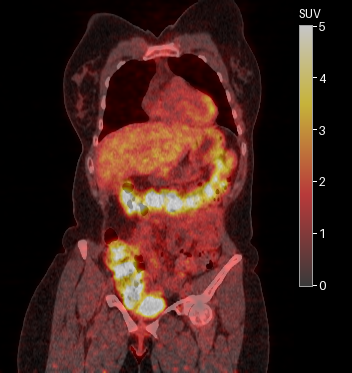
[18F]FDG PET/CT, coronal view; PET fused with CT.
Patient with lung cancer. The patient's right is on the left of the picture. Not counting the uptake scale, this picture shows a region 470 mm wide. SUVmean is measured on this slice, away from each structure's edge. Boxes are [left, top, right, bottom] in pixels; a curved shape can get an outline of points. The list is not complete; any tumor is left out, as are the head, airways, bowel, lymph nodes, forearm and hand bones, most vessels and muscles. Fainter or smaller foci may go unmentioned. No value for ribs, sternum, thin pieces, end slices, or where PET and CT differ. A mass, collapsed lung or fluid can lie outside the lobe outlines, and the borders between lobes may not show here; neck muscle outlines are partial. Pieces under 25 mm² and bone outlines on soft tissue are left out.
The plane lies in the front part of the trunk.
Anatomy and uptake:
- Urinary bladder: [127, 296, 164, 318]; peak above SUV 5, the top of the scale
- Gallbladder: [106, 178, 122, 194]; SUVmean 1.7, below the liver
- Liver: [93, 122, 205, 194]; SUVmean 2.4
- Left lower lobe: [231, 127, 235, 132]
- Right middle lobe: [100, 92, 147, 138]; SUVmean 0.5, well below the liver
- Left upper lobe: outline 187,54 198,58 216,75 224,92 234,126 229,128 218,123 217,116 219,111 212,97 200,89 196,89 189,81 171,70 168,60 170,58 177,58 178,60; SUVmean 0.5, well below the liver
- Right upper lobe: [107, 60, 155, 95]; SUVmean 0.5, well below the liver
- Spleen: [225, 148, 236, 168]; SUVmean 2.5, similar to the liver
- Stomach: outline 210,127 222,133 224,147 218,155 198,169 200,173 195,179 184,183 171,183 170,185 154,185 151,183 148,178 152,172 167,171 176,165 180,167 187,165 190,162 189,150 193,142 203,131; SUVmean 1.8; within 1 cm of its outline or inside it: peak SUV 4.4 in this picture
- Myocardium: outline 190,92 202,92 211,97 212,102 216,105 216,117 209,125 194,123 182,110 182,99; SUVmean 2.0, below the liver
- Right atrium: [143, 94, 149, 104]
- Left ventricle: [189, 96, 212, 121]; SUVmean 1.9, below the liver
- Right ventricle: [152, 79, 193, 125]; SUVmean 1.5, below the liver
- Left external iliac artery: [184, 281, 188, 286]
- Right external iliac or femoral artery: [107, 277, 111, 284]
- Left external iliac or femoral vein: [179, 287, 186, 295]
- Right external iliac or femoral vein: [107, 283, 112, 290]
- Left gluteus medius: [223, 270, 242, 312]; SUVmean 0.7
- Left gluteus minimus: [217, 270, 233, 316]; SUVmean 0.8
- Left iliopsoas: outline 219,264 224,264 224,267 202,291 190,293 187,290 189,283 196,277 206,274 and [199, 321, 216, 350]; SUVmean 0.8
- Right iliopsoas: [76, 259, 105, 321]; SUVmean 0.8
- Left ilium, acetabulum and superior pubic ramus: outline 234,255 240,255 240,260 228,268 209,299 205,301 204,299 199,299 189,307 186,314 177,314 175,310 168,310 161,314 167,307 190,294 200,296; SUVmean 1.4
- Left pubic bone: [145, 317, 159, 336]
- Right pubic bone: outline 109,294 113,294 125,307 127,314 136,324 137,329 129,331 120,309 117,306 109,306 107,303; SUVmean 1.1
- Right ilium: [77, 240, 86, 258]
- Left femur: [188, 302, 211, 325]; SUVmean 1.1
- Sternum: [144, 43, 178, 59]
- Right ribs: [118, 62, 125, 68] and [106, 79, 108, 87] and [102, 97, 105, 108] and [99, 120, 102, 128] and [93, 137, 97, 143] and [88, 157, 92, 171]
- Left ribs: [198, 54, 204, 61] and [217, 73, 222, 81] and [225, 92, 228, 100] and [231, 109, 235, 117] and [236, 126, 241, 134] and [242, 144, 245, 153]
On PET there is increased uptake at [137, 296, 162, 316], in or next to the urinary bladder (peak above SUV 5, the top of the scale).
There is increased uptake outside the named organs at [112, 261, 134, 278], [111, 246, 125, 261], [203, 184, 213, 198] and [212, 174, 217, 181] (brightest of these: peak above SUV 5, the top of the scale). Uptake is also increased at [121, 189, 200, 213] and [122, 272, 142, 308] (brightest of these: peak above SUV 5, the top of the scale).